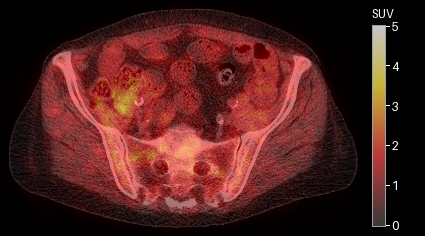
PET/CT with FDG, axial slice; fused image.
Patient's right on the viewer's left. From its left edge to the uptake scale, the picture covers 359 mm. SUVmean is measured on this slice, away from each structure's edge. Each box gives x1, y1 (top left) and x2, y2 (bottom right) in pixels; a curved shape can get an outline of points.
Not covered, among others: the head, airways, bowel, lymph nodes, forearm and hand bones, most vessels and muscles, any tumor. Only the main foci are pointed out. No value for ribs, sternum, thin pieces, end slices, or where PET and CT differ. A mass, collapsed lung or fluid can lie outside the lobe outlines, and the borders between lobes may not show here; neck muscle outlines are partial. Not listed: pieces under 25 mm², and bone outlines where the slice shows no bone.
The slice passes through the pelvis.
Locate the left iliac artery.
At x1=227 y1=98 x2=235 y2=107.
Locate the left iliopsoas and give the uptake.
Outline 289,75 285,102 269,122 254,130 242,130 235,124 233,108 241,95 248,97 253,108 266,108 279,96; SUVmean about 1.8.
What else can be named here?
Right iliac vein: x1=135 y1=108 x2=143 y2=117
Left gluteus minimus: outline 304,85 308,88 308,94 300,113 291,124 275,133 275,129 292,110 299,91
Right gluteus maximus: outline 52,142 72,152 105,182 134,202 135,207 110,201 98,191 59,173 48,153; SUVmean about 1.0
Left gluteus medius: outline 313,81 320,83 325,91 325,116 320,133 279,154 263,170 255,173 264,146 306,110; SUVmean about 1.1
Right iliopsoas: x1=79 y1=88 x2=134 y2=127; SUVmean about 2.5
Right gluteus medius: outline 47,88 57,92 64,108 97,140 108,163 104,170 93,167 74,147 45,128 42,94; SUVmean about 1.2
Right ilium: outline 64,51 71,52 72,70 87,110 104,125 120,132 124,162 128,163 134,182 135,197 125,194 116,184 101,134 78,110 68,91 64,72 53,64 53,57; SUVmean about 1.9
Left gluteus maximus: outline 307,146 314,151 314,161 308,167 249,201 239,202 256,178; SUVmean about 0.9
Sacrum: x1=122 y1=128 x2=238 y2=208; SUVmean about 1.8
Left ilium: outline 293,55 311,61 298,80 294,104 285,119 261,143 240,193 225,201 241,145 239,138 268,125 281,110 295,67; SUVmean about 1.8
Left iliac vein: x1=224 y1=114 x2=232 y2=124
Right gluteus minimus: outline 56,74 61,75 67,94 86,124 68,110 64,104
Right iliac artery: x1=135 y1=97 x2=143 y2=105
Right deep back muscles: x1=152 y1=202 x2=169 y2=208